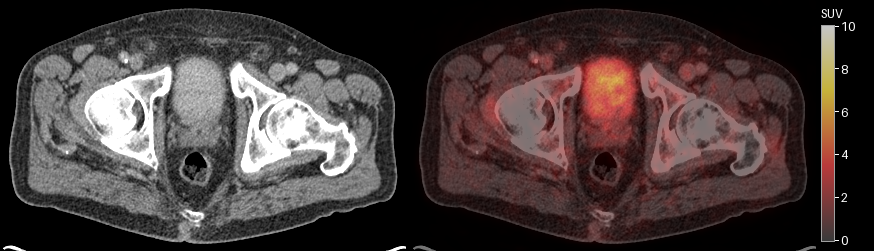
PET/CT with FDG, axial view; CT on the left, PET fused with CT on the right.
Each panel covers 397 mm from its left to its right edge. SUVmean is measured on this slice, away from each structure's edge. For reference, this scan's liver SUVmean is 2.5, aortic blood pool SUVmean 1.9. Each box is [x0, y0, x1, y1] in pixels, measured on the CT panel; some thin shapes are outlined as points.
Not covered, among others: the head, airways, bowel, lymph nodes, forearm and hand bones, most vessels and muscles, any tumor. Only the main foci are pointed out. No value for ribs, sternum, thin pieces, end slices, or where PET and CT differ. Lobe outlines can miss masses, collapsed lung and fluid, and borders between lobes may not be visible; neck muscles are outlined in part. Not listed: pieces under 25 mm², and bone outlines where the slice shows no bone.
The slice passes through the pelvis.
| Structure | Location | Uptake |
|---|---|---|
| bladder | [174, 60, 225, 130] | SUV up to 6.0 here |
| left femoral artery | [287, 63, 297, 73] | - |
| right femoral artery | [119, 52, 128, 62] | - |
| left femoral vein | [269, 63, 286, 80] | mean SUV 1.9, below the liver |
| right femoral vein | [129, 55, 143, 70] | - |
| left gluteus maximus | [223, 164, 376, 220] | mean SUV 0.7 |
| right gluteus maximus | [30, 152, 163, 216] | mean SUV 0.7 |
| right gluteus medius | [33, 95, 65, 151] | mean SUV 0.9 |
| right gluteus minimus | [56, 114, 78, 139] | - |
| left iliopsoas muscle | [295, 74, 331, 114] | mean SUV 1.0 |
| right iliopsoas muscle | [84, 57, 118, 77] | mean SUV 0.9 |
| left pelvic bone around the acetabulum | [229, 63, 289, 173] | mean SUV 1.4 |
| right pelvic bone around the acetabulum | [103, 66, 171, 167] | mean SUV 1.3 |
| coccyx or lowest sacrum | [183, 209, 203, 225] | - |
| left femur | [265, 98, 356, 175] | mean SUV 0.6 |
| right femur | [84, 85, 135, 138] | mean SUV 0.6 |
Increased uptake in or close to the bladder lies at [178, 64, 217, 112]; SUV up to 6.0 here.